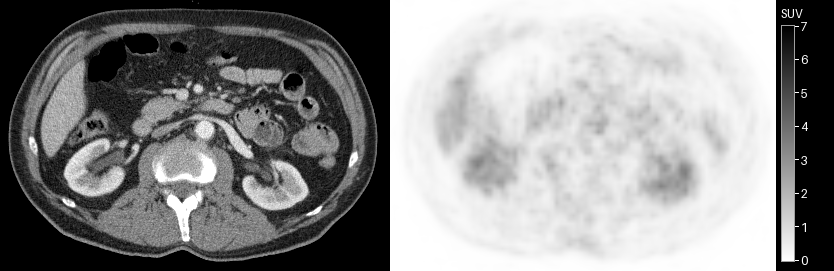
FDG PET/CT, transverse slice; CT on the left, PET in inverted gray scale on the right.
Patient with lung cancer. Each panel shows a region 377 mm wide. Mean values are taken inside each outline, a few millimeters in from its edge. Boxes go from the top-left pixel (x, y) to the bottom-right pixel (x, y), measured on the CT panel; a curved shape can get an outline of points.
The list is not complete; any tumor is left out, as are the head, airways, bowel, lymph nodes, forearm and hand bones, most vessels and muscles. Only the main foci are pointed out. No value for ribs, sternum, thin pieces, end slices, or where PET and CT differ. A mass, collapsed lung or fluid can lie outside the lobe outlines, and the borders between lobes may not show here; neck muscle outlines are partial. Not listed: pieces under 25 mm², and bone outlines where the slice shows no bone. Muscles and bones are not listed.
Abdominal level.
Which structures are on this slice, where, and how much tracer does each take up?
Structures:
- Left kidney: (242, 160) to (307, 209); SUVmean 2.0
- Right kidney: (63, 138) to (124, 196); SUVmean 2.0
- Liver: (40, 61) to (85, 155); SUVmean 1.8
- Pancreas: (142, 96) to (185, 122); SUVmean 1.7
- Aorta: (194, 120) to (213, 139); SUVmean 1.7
- Inferior vena cava: (152, 124) to (171, 137)